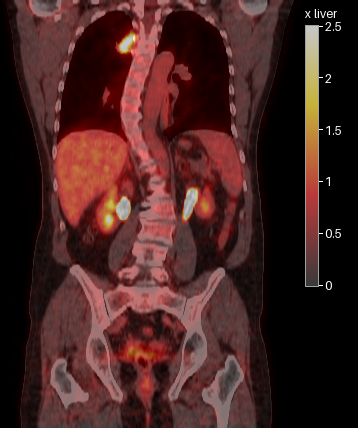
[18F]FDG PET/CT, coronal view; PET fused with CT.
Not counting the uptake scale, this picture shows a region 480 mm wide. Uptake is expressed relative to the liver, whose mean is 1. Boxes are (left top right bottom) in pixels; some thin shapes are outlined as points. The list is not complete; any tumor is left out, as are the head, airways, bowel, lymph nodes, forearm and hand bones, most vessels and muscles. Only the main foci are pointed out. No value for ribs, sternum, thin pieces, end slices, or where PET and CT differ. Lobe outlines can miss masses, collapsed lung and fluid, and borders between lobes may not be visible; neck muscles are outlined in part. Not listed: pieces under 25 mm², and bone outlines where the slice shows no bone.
The plane lies in the middle of the trunk.
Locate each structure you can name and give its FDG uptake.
[{"structure": "left adrenal gland", "location": "(175 153 182 165)"}, {"structure": "right adrenal gland", "location": "(124 156 130 171)"}, {"structure": "left kidney", "location": "(193 191 214 218)", "uptake": "mean uptake 1.1 times the liver's"}, {"structure": "right kidney", "location": "(97 187 120 233) and (123 181 132 196)", "uptake": "mean uptake 1.5 times the liver's"}, {"structure": "liver", "location": "(56 131 127 227)", "uptake": "here 1.0 times the whole liver's mean"}, {"structure": "left lower lobe", "location": "(165 84 231 136)", "uptake": "mean uptake 0.2 times the liver's"}, {"structure": "right lower lobe", "location": "(58 62 130 140)", "uptake": "mean uptake 0.3 times the liver's"}, {"structure": "left upper lobe", "location": "(159 12 228 105)", "uptake": "mean uptake 0.2 times the liver's"}, {"structure": "right upper lobe", "location": "(70 12 131 68)", "uptake": "mean uptake 0.3 times the liver's"}, {"structure": "pancreas", "location": "(192 162 212 177)", "uptake": "mean uptake 0.5 times the liver's"}, {"structure": "spleen", "location": "(191 131 241 196)", "uptake": "mean uptake 0.7 times the liver's"}, {"structure": "stomach", "location": "(179 141 191 149)"}, {"structure": "aorta", "location": "(143 50 174 177)", "uptake": "mean uptake 0.7 times the liver's"}, {"structure": "portal and splenic vein", "location": "(191 159 195 165)"}, {"structure": "pulmonary artery", "location": "(177 66 190 80)"}, {"structure": "left gluteus medius", "location": "(211 278 246 355)", "uptake": "mean uptake 0.2 times the liver's"}, {"structure": "right gluteus medius", "location": "(45 275 83 361)", "uptake": "mean uptake 0.3 times the liver's"}, {"structure": "left gluteus minimus", "location": "(203 319 220 352)"}, {"structure": "right gluteus minimus", "location": "(75 341 82 355) and (84 316 89 330)"}, {"structure": "left psoas", "location": "(171 216 194 277)", "uptake": "mean uptake 0.2 times the liver's"}, {"structure": "left iliopsoas", "location": "(187 278 205 296)"}, {"structure": "right psoas", "location": "(109 209 137 268)", "uptake": "mean uptake 0.2 times the liver's"}, {"structure": "right iliacus", "location": "(91 275 101 286)"}, {"structure": "left ilium, acetabulum and ischium", "location": "outline 217,269 224,269 223,277 220,278 219,283 214,287 213,293 210,294 202,306 199,316 200,327 205,337 205,358 199,368 196,371 192,371 183,381 176,399 169,399 168,391 171,384 174,384 178,377 181,368 182,347 187,336 187,328 181,321 181,316 187,300 191,300 192,297 199,297 206,290 211,275", "uptake": "mean uptake 0.3 times the liver's"}, {"structure": "right ilium, acetabulum and ischium", "location": "outline 72,266 79,266 93,286 96,287 96,290 101,291 104,308 109,319 109,324 103,328 102,333 107,347 110,374 121,394 120,402 117,399 112,399 108,387 105,386 97,372 91,368 87,361 86,344 91,333 91,306 78,278 71,274 70,269", "uptake": "mean uptake 0.4 times the liver's"}, {"structure": "sacrum", "location": "(105 287 184 318)", "uptake": "mean uptake 0.5 times the liver's"}, {"structure": "left clavicle", "location": "(201 0 206 2)"}, {"structure": "right clavicle", "location": "(91 0 98 2)"}, {"structure": "left femur", "location": "(203 356 242 427)", "uptake": "mean uptake 0.1 times the liver's"}, {"structure": "right femur", "location": "(50 359 88 408)", "uptake": "mean uptake 0.2 times the liver's"}, {"structure": "left humerus", "location": "(239 0 266 15)", "uptake": "mean uptake 0.1 times the liver's"}, {"structure": "right humerus", "location": "(30 0 61 15)", "uptake": "mean uptake 0.1 times the liver's"}, {"structure": "right scapula", "location": "(54 12 60 21) and (72 0 77 2)"}, {"structure": "vertebrae (parts of 17 levels)", "location": "(133 0 143 5) and (157 0 169 5) and (133 6 143 18) and (155 9 160 24) and (139 22 145 36) and (149 25 156 40) and (135 37 154 55) and (131 53 152 71) and (126 69 147 86) and (122 84 139 102) and (121 100 139 118) and (122 116 139 133) and (128 131 144 149) and (138 147 152 165) and (146 166 155 171) and (151 175 159 180) and (149 181 167 199) and (140 200 175 218) and (138 219 174 243) and (132 241 167 265) and (119 266 139 277) and (142 269 167 283)", "uptake": "mean uptake 0.6 times the liver's"}, {"structure": "right ribs", "location": "(119 3 129 8) and (91 12 104 21) and (132 22 137 27) and (76 28 82 33) and (133 34 137 40) and (68 44 74 52) and (63 62 68 74) and (59 81 63 93) and (56 100 60 111) and (55 122 58 130) and (53 147 55 158) and (54 178 56 190) and (60 222 63 227)"}, {"structure": "left ribs", "location": "(176 0 192 8) and (163 9 169 11) and (206 16 213 24) and (159 25 161 30) and (220 31 226 36) and (226 47 231 55) and (229 66 233 74) and (229 84 233 93) and (230 103 235 115) and (231 125 236 136) and (240 150 244 161) and (244 181 246 190)"}]
Increased uptake in or close to the left kidney lies at (184 187 197 218); peak above 2.5 times the liver's mean, the top of the scale. Increased uptake in or close to the right kidney lies at (106 216 111 224) and (116 197 129 218); brightest of these: peak above 2.5 times the liver's mean, the top of the scale.
Focal uptake in the chest, right of the midline, next to the right upper lobe, at (119 34 133 52): peak above 2.5 times the liver's mean, the top of the scale.